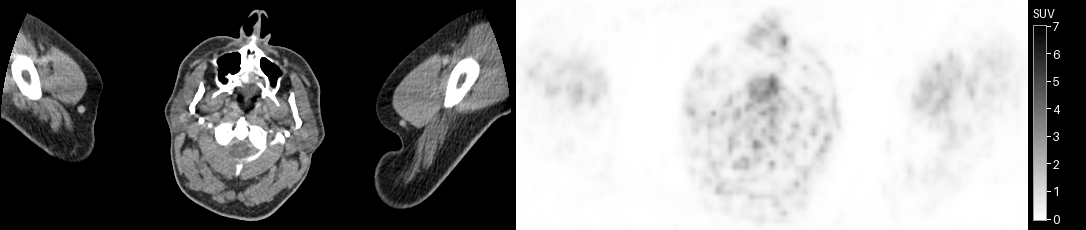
[18F]FDG PET/CT, transverse slice; CT on the left, PET in inverted gray scale on the right.
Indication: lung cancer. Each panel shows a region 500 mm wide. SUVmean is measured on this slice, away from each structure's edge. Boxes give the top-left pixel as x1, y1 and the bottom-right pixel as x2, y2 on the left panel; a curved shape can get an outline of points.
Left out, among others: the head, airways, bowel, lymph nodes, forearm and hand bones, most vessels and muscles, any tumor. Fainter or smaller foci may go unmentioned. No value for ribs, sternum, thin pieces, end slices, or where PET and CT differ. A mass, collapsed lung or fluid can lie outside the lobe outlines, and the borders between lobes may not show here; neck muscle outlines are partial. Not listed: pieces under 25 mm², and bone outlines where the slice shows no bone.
Level of the upper cervical spine.
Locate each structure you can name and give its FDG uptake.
On this slice:
Left humerus: x1=444 y1=58 x2=478 y2=107; SUVmean 0.8
Right humerus: x1=12 y1=56 x2=41 y2=100; SUVmean 0.7
Cervical vertebrae (parts of two levels): x1=238 y1=119 x2=245 y2=124 and x1=215 y1=123 x2=231 y2=142 and x1=234 y1=123 x2=247 y2=139 and x1=249 y1=126 x2=265 y2=147 and x1=272 y1=132 x2=283 y2=142 and x1=226 y1=132 x2=231 y2=141
Focal uptake at the level of the upper neck, left of the midline, in front of the spine, at x1=248 y1=78 x2=260 y2=95: peak SUV 4.2 in this picture.